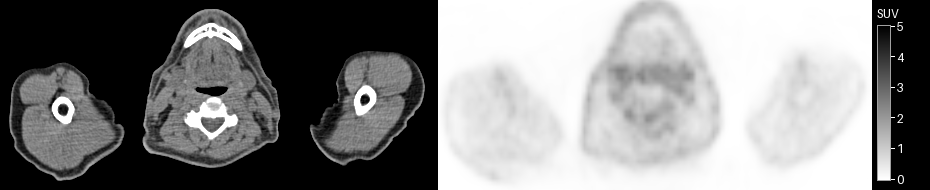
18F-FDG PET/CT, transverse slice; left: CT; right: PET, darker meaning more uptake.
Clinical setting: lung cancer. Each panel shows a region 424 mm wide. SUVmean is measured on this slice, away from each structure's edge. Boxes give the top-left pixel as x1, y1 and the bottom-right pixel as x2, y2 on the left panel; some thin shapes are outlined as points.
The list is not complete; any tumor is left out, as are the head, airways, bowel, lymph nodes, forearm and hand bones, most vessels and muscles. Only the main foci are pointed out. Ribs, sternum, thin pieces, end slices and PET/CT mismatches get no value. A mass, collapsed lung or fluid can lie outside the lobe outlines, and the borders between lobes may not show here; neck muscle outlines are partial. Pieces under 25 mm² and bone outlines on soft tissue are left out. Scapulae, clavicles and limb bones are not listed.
Level of the middle cervical spine.
On this slice:
Cervical vertebrae (parts of two levels): x1=206 y1=98 x2=221 y2=103 and x1=185 y1=104 x2=237 y2=138; SUVmean 1.6